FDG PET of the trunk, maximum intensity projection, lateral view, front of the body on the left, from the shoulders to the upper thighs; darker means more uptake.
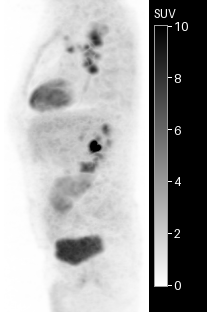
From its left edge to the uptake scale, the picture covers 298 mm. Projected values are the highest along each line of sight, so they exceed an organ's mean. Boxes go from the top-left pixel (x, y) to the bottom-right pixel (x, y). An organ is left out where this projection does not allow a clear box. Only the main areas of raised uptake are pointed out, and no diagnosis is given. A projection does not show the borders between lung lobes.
Heart, (26, 67) to (89, 117), peak SUV 7.0 in this picture. The urinary bladder is at (51, 233) to (104, 267), peak SUV 8.4 in this picture. Kidney region, (76, 118) to (116, 176), peak above SUV 10, the top of the scale.
Increased uptake at the level of the chest covers (64, 22) to (108, 75) (peak SUV 8.6 in this picture). Focal uptake at the level of the abdomen, at (79, 161) to (98, 173): peak SUV 7.3 in this picture.
Further areas of uptake project over the abdomen or pelvis at (52, 197) to (71, 213) and (77, 179) to (90, 192); highest among them: peak SUV 5.1 in this picture.